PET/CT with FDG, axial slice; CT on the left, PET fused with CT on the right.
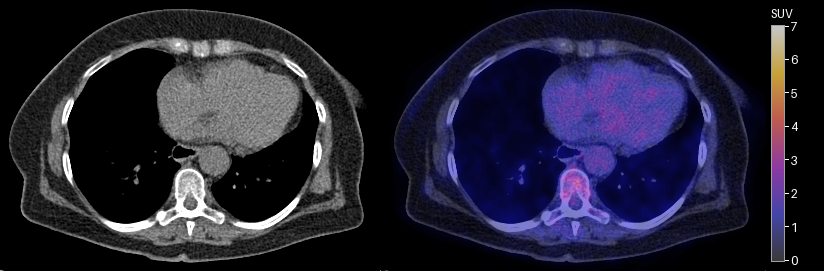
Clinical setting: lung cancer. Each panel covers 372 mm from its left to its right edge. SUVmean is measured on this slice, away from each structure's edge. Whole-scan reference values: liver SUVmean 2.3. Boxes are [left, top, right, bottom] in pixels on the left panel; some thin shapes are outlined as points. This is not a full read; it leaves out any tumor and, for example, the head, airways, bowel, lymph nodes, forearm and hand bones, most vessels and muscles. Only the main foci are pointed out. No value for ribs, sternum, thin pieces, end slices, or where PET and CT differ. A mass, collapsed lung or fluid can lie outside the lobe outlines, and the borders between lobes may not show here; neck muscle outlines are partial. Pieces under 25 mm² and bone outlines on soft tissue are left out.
The slice passes through the chest.
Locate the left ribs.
At [287, 60, 306, 78] and [316, 102, 324, 122] and [313, 143, 320, 164] and outline 296,199 295,205 283,218 267,227 251,229 233,224 233,221 264,222 283,211.
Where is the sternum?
At [192, 42, 209, 55].
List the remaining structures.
Right deep back muscles: [150, 220, 186, 239]; SUVmean 1.3
Left lower lobe: [213, 143, 312, 221]; SUVmean 0.8, well below the liver
Vertebrae (parts of two levels): [160, 169, 223, 224] and [187, 220, 193, 233]; SUVmean 2.4
Right lower lobe: [68, 108, 179, 222]; SUVmean 0.7, well below the liver
Right ventricle: [187, 59, 266, 104]; SUVmean 1.6, below the liver
Left atrium: [194, 116, 232, 139]; SUVmean 1.7, below the liver
Left deep back muscles: [194, 219, 235, 239]; SUVmean 1.1
Right atrium: [156, 74, 209, 136]; SUVmean 1.7, below the liver
Left upper lobe: [279, 94, 318, 148]; SUVmean 0.6, well below the liver
Right middle lobe: [71, 49, 173, 127]; SUVmean 0.5, well below the liver
Left ventricle: [216, 82, 289, 141]; SUVmean 1.8, below the liver
Myocardium: outline 265,73 289,79 298,89 298,104 280,138 259,150 244,152 236,147 234,140 253,142 266,136 284,115 290,101 288,89 280,82 264,81 236,98 220,102 215,110 211,103 240,80; SUVmean 1.4, below the liver
Aorta: [199, 146, 229, 175]; SUVmean 1.8, below the liver
Right ribs: [83, 57, 109, 76] and [62, 100, 72, 124] and [63, 154, 72, 184] and outline 161,211 164,213 158,221 136,230 117,230 105,222 137,223 148,219 152,220